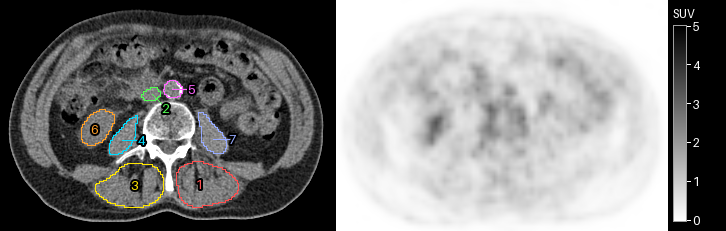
FDG PET/CT, transverse slice; left: CT; right: PET, darker meaning more uptake.
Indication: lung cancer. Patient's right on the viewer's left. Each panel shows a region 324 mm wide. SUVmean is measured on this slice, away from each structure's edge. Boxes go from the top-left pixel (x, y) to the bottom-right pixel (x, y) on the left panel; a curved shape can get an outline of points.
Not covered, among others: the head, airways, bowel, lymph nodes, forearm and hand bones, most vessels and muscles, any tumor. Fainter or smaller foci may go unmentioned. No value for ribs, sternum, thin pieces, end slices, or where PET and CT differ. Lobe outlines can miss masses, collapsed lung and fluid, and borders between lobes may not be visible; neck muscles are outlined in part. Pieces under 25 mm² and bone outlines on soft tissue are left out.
Abdomen.
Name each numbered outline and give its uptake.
1: left deep back muscles, SUVmean 0.8
2: inferior vena cava
3: right deep back muscles, SUVmean 0.8
4: right psoas, SUVmean 0.9
5: aorta, SUVmean 1.9
6: right kidney, SUVmean 2.3
7: left psoas, SUVmean 0.9
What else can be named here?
Vertebra: outline (158, 103) (183, 104) (194, 118) (191, 136) (182, 139) (153, 137) (149, 141) (166, 155) (189, 144) (185, 156) (172, 161) (172, 190) (166, 188) (166, 164) (158, 156) (150, 157) (148, 150) (143, 152) (142, 159) (135, 153) (122, 162) (116, 162) (144, 139) (144, 120); SUVmean 1.9